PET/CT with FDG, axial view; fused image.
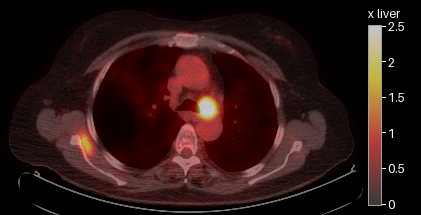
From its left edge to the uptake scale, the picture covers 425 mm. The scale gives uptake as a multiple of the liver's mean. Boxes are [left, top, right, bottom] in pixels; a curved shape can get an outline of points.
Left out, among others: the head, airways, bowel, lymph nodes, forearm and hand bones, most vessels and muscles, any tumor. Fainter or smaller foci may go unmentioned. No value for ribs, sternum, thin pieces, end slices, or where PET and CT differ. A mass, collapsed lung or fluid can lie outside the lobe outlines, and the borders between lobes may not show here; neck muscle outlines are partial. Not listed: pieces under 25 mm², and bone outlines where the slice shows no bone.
Thoracic level.
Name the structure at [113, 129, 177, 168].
Right lower lobe, mean uptake 0.3 times the liver's.
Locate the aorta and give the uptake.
At [176, 56, 208, 88] and [196, 117, 222, 141]; mean uptake 0.8 times the liver's.
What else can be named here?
Right deep back muscles: [159, 165, 182, 181]; mean uptake 0.3 times the liver's
Right ribs: [93, 60, 112, 95] and [88, 115, 95, 140] and [105, 153, 123, 170]
Sternum: [171, 33, 200, 47]
Vertebra: [175, 125, 197, 152] and [173, 157, 199, 173]; mean uptake 0.6 times the liver's
Left ribs: [229, 49, 243, 59] and [270, 82, 278, 107] and [274, 125, 282, 147] and [244, 164, 263, 176]
Left scapula: [249, 141, 301, 183]
Left deep back muscles: [189, 166, 211, 184]; mean uptake 0.4 times the liver's
Right scapula: outline 74,135 79,137 83,151 93,165 122,180 124,183 118,184 112,177 94,168 85,159 81,148 71,143 71,137
Left upper lobe: [205, 55, 276, 172]; mean uptake 0.3 times the liver's
Right upper lobe: [102, 46, 181, 142]; mean uptake 0.3 times the liver's
A focus of increased uptake lies in the chest, left of the midline, next to the aorta, at [197, 97, 217, 117]; peak over 2.5 x liver, where the scale ends. Focal uptake in the chest, right of the midline, next to the right scapula, at [80, 136, 90, 151]: peak uptake 1.9 times the liver's mean.